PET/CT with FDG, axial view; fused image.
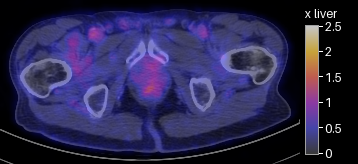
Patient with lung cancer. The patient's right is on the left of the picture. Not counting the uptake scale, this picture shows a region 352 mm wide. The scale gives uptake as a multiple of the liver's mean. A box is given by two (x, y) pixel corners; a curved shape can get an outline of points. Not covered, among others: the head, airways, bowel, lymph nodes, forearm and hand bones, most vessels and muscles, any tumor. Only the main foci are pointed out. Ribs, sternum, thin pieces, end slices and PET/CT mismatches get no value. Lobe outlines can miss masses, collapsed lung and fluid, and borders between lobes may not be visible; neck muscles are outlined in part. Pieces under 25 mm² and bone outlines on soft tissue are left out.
Pelvis.
Structures:
Right femoral artery: (90, 29)-(95, 35)
Left gluteus maximus: (163, 88)-(265, 136); mean uptake 0.3 times the liver's
Right gluteus maximus: (32, 103)-(139, 139); mean uptake 0.3 times the liver's
Left iliopsoas: (212, 29)-(238, 45); mean uptake 0.3 times the liver's
Right iliopsoas: (58, 31)-(87, 57); mean uptake 0.7 times the liver's
Left ischium: (190, 77)-(214, 111); mean uptake 0.3 times the liver's
Left pubic bone: (148, 39)-(168, 64)
Right ischium: (84, 84)-(107, 117); mean uptake 0.3 times the liver's
Right pubic body: (126, 41)-(144, 67)
Left femur: (220, 46)-(276, 84); mean uptake 0.1 times the liver's
Right femur: (20, 58)-(72, 97); mean uptake 0.2 times the liver's